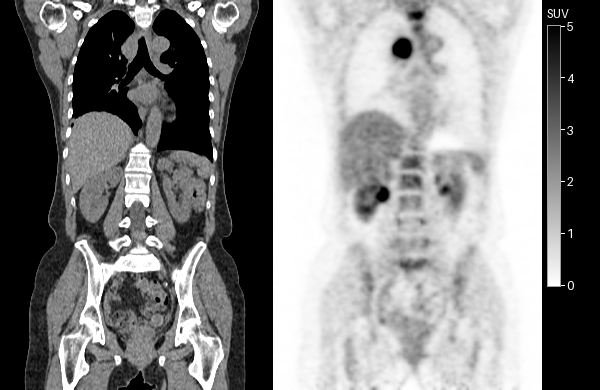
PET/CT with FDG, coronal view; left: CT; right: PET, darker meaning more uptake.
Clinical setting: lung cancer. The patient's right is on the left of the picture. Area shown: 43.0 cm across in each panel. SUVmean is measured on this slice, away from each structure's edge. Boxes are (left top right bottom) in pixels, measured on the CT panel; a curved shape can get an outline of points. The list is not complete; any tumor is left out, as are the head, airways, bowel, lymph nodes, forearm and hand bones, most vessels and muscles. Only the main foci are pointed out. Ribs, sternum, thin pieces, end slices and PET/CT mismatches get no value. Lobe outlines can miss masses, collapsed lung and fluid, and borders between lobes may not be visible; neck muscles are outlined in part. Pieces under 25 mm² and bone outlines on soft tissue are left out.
The plane lies in the middle of the trunk.
Outlined structures:
- Right adrenal: (121 154 125 158)
- Left kidney: (162 169 192 220) and (156 157 172 170); mean SUV 2.1
- Right kidney: (79 167 120 222); mean SUV 2.9
- Liver: (67 112 130 192); mean SUV 2.3
- Lower lobe of the left lung: (157 86 212 158); mean SUV 0.4
- Lower lobe of the right lung: (72 73 139 132); mean SUV 0.5
- Upper lobe of the left lung: (152 9 208 89); mean SUV 0.4
- Upper lobe of the right lung: (73 11 133 83); mean SUV 0.4
- Spleen: (170 150 211 177); mean SUV 1.8
- Left atrium: (132 84 155 102); mean SUV 1.5
- Aorta: (145 105 161 145) and (152 37 169 51); mean SUV 1.7
- Pulmonary artery: (157 64 169 72); mean SUV 1.7
- Left gluteus medius: (195 251 228 333); mean SUV 0.8
- Right gluteus medius: (48 247 83 338); mean SUV 0.8
- Left gluteus minimus: outline 194,287 203,312 211,326 211,333 206,331 203,322 199,318 199,313 192,297; mean SUV 0.9
- Right gluteus minimus: outline 83,285 85,285 86,289 86,299 78,321 66,333 63,333 73,316; mean SUV 0.9
- Left psoas muscle: outline 152,176 155,178 156,188 172,223 172,233 170,235 162,230 161,225 164,219 162,216 157,215 152,207; mean SUV 0.9
- Left iliacus muscle: (182 253 186 260)
- Right psoas muscle: (104 176 123 233); mean SUV 1.0
- Left iliac bone and acetabulum: (174 242 205 346); mean SUV 1.5
- Left ischiopubic ramus: (159 356 165 365)
- Right iliac bone and acetabulum: (74 240 104 344); mean SUV 1.5
- Right ischiopubic ramus: (114 356 120 365)
- Sacrum: (101 253 161 280); mean SUV 2.6
- Left clavicle: (188 2 200 10)
- Right clavicle: (73 2 89 10)
- Left femur: (182 322 222 389); mean SUV 0.7
- Right femur: (59 322 95 389); mean SUV 0.9
- Left humerus: (213 0 238 27); mean SUV 0.5
- Right humerus: (40 0 65 29); mean SUV 0.6
- Left scapula: (212 17 225 33) and (198 6 204 16); mean SUV 1.2
- Right scapula: (73 9 81 20) and (56 21 65 33)
- Vertebrae (parts of 9 levels): (119 0 134 5) and (148 0 155 3) and (134 7 151 23) and (140 24 148 29) and (131 142 148 151) and (126 154 150 171) and (124 174 149 192) and (126 195 148 205) and (146 216 157 226) and (118 217 129 226) and (109 234 129 250) and (146 234 162 248) and (132 247 145 252); mean SUV 2.9 outside the focus
- Right ribs: (130 11 133 16) and (89 19 96 25) and (77 39 83 46) and (72 56 76 63) and (68 75 72 83) and (68 92 72 100) and (68 109 72 117) and (66 127 70 136) and (63 146 66 156) and (65 174 68 183) and (71 197 73 205)
- Left ribs: (152 4 157 10) and (185 19 193 25) and (201 41 205 48) and (206 58 210 66) and (209 77 212 83) and (208 92 212 100) and (209 111 212 117) and (209 126 212 136) and (213 146 216 158) and (210 174 214 183) and (206 201 209 207)
Increased uptake in or close to the left kidney lies at (169 187 175 192); SUV up to 4.8 here. Increased uptake in or close to the right kidney lies at (90 208 96 211) and (102 187 115 201); brightest of these: peak above the display maximum of SUV 5.
There is a focus of increased uptake in the right lung field, in or next to the upper lobe of the right lung (peak above the display maximum of SUV 5), at (118 37 139 59). A focus of increased uptake lies in the spine, at (137 11 148 18); peak above the display maximum of SUV 5. Focal uptake in the chest, near the midline, next to the spine, at (141 28 147 31): SUV up to 3.7 here. Uptake next to a vertebra can come from degenerative change or muscle, though infection, inflammation or a tumor can look alike.